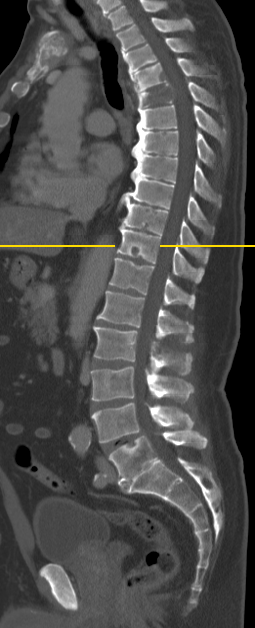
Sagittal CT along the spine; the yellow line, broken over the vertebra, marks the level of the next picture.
The line crosses the T11 vertebral body.
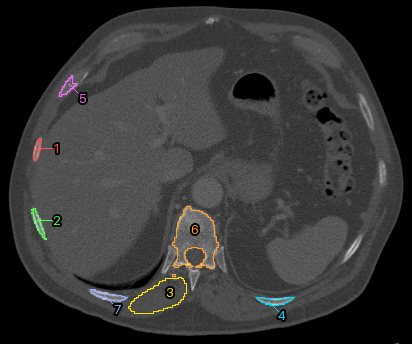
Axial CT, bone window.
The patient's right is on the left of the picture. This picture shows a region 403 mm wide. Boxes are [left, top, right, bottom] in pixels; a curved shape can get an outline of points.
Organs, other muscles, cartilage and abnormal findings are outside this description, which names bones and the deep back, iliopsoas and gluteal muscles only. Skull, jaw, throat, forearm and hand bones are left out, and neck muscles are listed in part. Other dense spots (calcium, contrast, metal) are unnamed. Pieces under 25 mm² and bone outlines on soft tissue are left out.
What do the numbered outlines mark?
1: right 8th rib
2: right 9th rib
3: right deep back muscles
4: left 10th rib
5: right 7th rib
6: T11 vertebra
7: right 10th rib
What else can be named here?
Part of T10: [188, 268, 199, 288]
Left 7th rib: [359, 95, 374, 128]
Left 8th rib: [379, 161, 384, 185]
Left 9th rib: [342, 235, 361, 262]
Left 11th rib: [216, 247, 226, 271]
Right 11th rib: [162, 247, 174, 272]
Left deep back muscles: [198, 277, 255, 316]